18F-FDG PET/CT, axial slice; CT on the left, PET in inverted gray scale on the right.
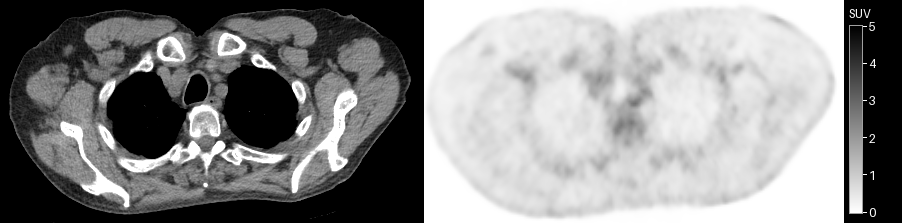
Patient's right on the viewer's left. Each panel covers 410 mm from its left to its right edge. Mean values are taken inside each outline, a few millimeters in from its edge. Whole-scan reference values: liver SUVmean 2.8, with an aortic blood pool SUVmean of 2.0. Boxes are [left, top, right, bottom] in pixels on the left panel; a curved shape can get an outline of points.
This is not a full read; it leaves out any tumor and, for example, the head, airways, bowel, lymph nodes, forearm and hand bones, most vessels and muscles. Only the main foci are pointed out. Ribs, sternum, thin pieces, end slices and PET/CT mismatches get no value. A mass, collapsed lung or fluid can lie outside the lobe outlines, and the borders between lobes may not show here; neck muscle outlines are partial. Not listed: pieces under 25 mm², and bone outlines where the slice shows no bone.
The slice passes through the chest.
| Structure | Location | Uptake |
|---|---|---|
| upper lobe of the left lung | [225, 67, 296, 147] | mean SUV 0.4, well below the liver |
| upper lobe of the right lung | [108, 73, 184, 156] | mean SUV 0.5, well below the liver |
| left lobe of the thyroid | [205, 59, 217, 70] | - |
| left paraspinal muscles | [210, 159, 243, 182] | mean SUV 0.8 |
| right paraspinal muscles | [170, 160, 201, 187] | mean SUV 0.8 |
| left clavicle | [217, 33, 247, 55] | mean SUV 0.6 |
| right clavicle | [155, 37, 184, 61] | mean SUV 0.7 |
| left scapula | outline 346,88 356,96 355,105 344,117 345,127 338,143 338,151 346,162 333,170 327,152 317,151 303,168 296,190 293,190 291,180 295,169 328,133 336,97 | mean SUV 0.9 |
| right scapula | outline 62,122 81,128 85,156 104,176 126,191 127,205 117,193 92,193 83,187 83,184 93,181 94,174 82,157 77,141 63,132 | mean SUV 0.7 |
| vertebrae (parts of three levels) | [193, 106, 208, 111] and [190, 109, 220, 136] and [174, 142, 198, 164] and [213, 142, 223, 148] and [201, 146, 223, 171] and [223, 150, 240, 163] | mean SUV 2.1 |
| right ribs | [130, 58, 151, 74] and [99, 82, 113, 105] and [101, 128, 113, 148] and outline 178,145 182,148 173,158 145,171 131,170 121,163 123,159 155,159 | - |
| left ribs | [252, 55, 274, 70] and [293, 83, 304, 103] and [296, 118, 309, 136] and [234, 146, 281, 162] | - |